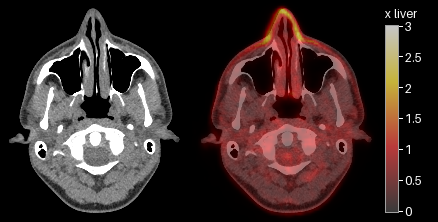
FDG PET/CT, axial slice; CT on the left, PET fused with CT on the right.
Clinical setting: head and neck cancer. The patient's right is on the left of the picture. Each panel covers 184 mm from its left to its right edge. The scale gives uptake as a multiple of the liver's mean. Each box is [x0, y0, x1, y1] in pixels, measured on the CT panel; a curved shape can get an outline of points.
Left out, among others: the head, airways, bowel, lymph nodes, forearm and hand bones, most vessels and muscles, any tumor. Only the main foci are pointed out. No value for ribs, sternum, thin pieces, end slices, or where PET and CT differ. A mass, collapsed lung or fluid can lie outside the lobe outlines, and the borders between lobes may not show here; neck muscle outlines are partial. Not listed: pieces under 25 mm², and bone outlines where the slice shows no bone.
Level of the upper cervical spine.
[{"structure": "cervical vertebrae (parts of two levels)", "location": "outline 93,125 121,132 122,149 114,152 112,140 103,131 91,130 83,136 80,156 74,156 67,140 and [90, 132, 100, 144] and [80, 163, 115, 173]", "uptake": "mean uptake 0.7 times the liver's"}]
Focal uptake at the level of the upper neck, over 4 cm in front of the spine, near the midline, at [67, 8, 122, 44]: peak uptake 2.3 times the liver's mean.